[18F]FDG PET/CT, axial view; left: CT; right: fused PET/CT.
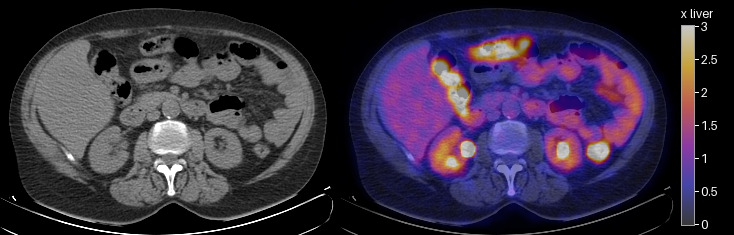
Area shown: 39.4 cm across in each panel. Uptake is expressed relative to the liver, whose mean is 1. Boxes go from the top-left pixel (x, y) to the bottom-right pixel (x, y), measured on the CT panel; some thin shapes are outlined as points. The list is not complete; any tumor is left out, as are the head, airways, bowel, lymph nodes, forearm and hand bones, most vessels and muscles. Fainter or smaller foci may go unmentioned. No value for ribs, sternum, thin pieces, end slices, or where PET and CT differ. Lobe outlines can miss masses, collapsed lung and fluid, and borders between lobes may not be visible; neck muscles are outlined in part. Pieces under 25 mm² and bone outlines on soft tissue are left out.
Abdomen.
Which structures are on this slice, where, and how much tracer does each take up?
[{"structure": "left kidney", "location": "(204, 127) to (241, 168)", "uptake": "mean uptake 2.0 times the liver's"}, {"structure": "right kidney", "location": "(89, 126) to (129, 172)", "uptake": "mean uptake 2.2 times the liver's"}, {"structure": "liver", "location": "(34, 40) to (115, 158)", "uptake": "mean uptake on this slice 1.1 times the whole liver's mean"}, {"structure": "pancreas", "location": "(137, 91) to (162, 107)", "uptake": "mean uptake 0.9 times the liver's"}, {"structure": "stomach", "location": "(130, 58) to (172, 83)", "uptake": "mean uptake 0.6 times the liver's; in or next to it: peak above 3 times the liver's mean, the top of the scale"}, {"structure": "aorta", "location": "(162, 100) to (180, 117)", "uptake": "mean uptake 0.9 times the liver's"}, {"structure": "inferior vena cava", "location": "(146, 109) to (159, 120)"}, {"structure": "left deep back muscles", "location": "(176, 169) to (224, 201)", "uptake": "mean uptake 0.3 times the liver's"}, {"structure": "right deep back muscles", "location": "(113, 172) to (164, 204)", "uptake": "mean uptake 0.3 times the liver's"}, {"structure": "left psoas", "location": "(191, 131) to (202, 159)"}, {"structure": "right psoas", "location": "(134, 134) to (147, 161)", "uptake": "mean uptake 0.3 times the liver's"}, {"structure": "vertebrae (parts of two levels)", "location": "(152, 122) to (188, 151) and (154, 160) to (159, 166) and outline (160, 165) (164, 165) (168, 169) (174, 165) (181, 166) (174, 173) (172, 179) (173, 194) (171, 195) (168, 194) (169, 185) (166, 176) (158, 170) (158, 166)"}]
On PET there is increased uptake at (216, 141) to (231, 163), in or next to the left kidney (peak above 3 times the liver's mean, the top of the scale). On PET there is increased uptake at (95, 143) to (119, 169) and (119, 140) to (135, 157), in or next to the right kidney (highest among them: peak above 3 times the liver's mean, the top of the scale).
Further areas of uptake in the abdomen or pelvis: (91, 59) to (129, 118), (131, 38) to (189, 56) and (246, 140) to (269, 161); highest among them: peak above 3 times the liver's mean, the top of the scale.